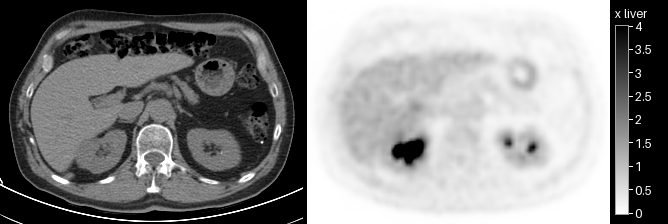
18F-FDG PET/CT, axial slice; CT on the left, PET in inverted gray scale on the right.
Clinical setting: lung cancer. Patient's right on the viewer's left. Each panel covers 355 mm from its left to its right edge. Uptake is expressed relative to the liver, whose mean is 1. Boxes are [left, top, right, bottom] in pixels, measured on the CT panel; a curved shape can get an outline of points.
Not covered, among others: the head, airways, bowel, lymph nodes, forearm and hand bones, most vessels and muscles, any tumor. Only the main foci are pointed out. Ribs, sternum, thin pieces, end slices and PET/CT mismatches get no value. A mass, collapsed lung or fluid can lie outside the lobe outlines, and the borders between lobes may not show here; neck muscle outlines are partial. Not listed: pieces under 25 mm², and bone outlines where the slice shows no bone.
The slice passes through the abdomen.
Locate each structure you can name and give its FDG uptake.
| Structure | Location | Uptake |
|---|---|---|
| left adrenal gland | [178, 104, 191, 116] | - |
| right adrenal gland | [118, 120, 132, 122] | - |
| left kidney | [187, 128, 240, 170] | mean uptake 1.4 times the liver's |
| right kidney | [77, 130, 126, 172] | mean uptake 3.5 times the liver's |
| liver | [31, 53, 192, 171] | mean uptake on this slice 1.1 times the whole liver's mean |
| pancreas | [174, 77, 197, 103] | - |
| stomach | [195, 58, 235, 94] | mean uptake 0.8 times the liver's |
| aorta | [148, 99, 172, 121] | mean uptake 0.8 times the liver's |
| inferior vena cava | [118, 102, 142, 120] | mean uptake 0.8 times the liver's |
| portal and splenic vein | [99, 94, 118, 106] and [174, 89, 181, 98] | - |
| left deep back muscles | [161, 173, 217, 200] | mean uptake 0.3 times the liver's |
| right deep back muscles | [89, 173, 147, 199] | mean uptake 0.5 times the liver's |
| vertebrae (parts of two levels) | [136, 125, 176, 176] and [157, 167, 164, 172] and [147, 181, 158, 191] | mean uptake 0.7 times the liver's |
| right ribs | [27, 84, 32, 97] and [52, 175, 67, 183] and [99, 177, 113, 182] | - |
| left ribs | [271, 85, 277, 96] and [274, 124, 280, 139] and [239, 173, 253, 181] and [200, 178, 218, 183] | - |
On PET there is increased uptake at [197, 137, 205, 146] and [220, 141, 229, 153], in or next to the left kidney (brightest of these: peak over 4 x liver, where the scale ends). On PET there is increased uptake at [84, 137, 119, 166], in or next to the right kidney (peak over 4 x liver, where the scale ends).